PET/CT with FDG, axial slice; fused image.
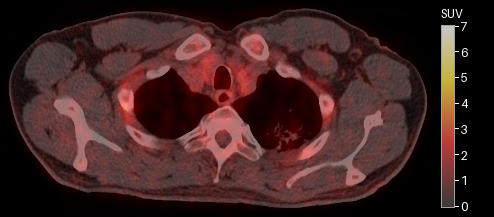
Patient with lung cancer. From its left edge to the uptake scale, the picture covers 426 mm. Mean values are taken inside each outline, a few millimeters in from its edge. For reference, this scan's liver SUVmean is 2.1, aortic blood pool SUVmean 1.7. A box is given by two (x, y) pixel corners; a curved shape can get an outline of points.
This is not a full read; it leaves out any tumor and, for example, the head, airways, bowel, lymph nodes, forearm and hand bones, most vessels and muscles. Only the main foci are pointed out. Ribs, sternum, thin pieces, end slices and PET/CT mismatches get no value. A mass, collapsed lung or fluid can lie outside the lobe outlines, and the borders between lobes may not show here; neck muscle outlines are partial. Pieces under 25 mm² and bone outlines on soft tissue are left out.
The slice passes through the thoracic inlet.
[{"structure": "left upper lobe", "location": "(235, 73)-(318, 145)", "uptake": "SUVmean 0.5, well below the liver"}, {"structure": "right upper lobe", "location": "(135, 71)-(215, 138)", "uptake": "SUVmean 0.7, well below the liver"}, {"structure": "left thyroid lobe", "location": "(230, 59)-(238, 67)"}, {"structure": "right thyroid lobe", "location": "(203, 56)-(223, 73)"}, {"structure": "left deep back muscles", "location": "(224, 156)-(258, 182)", "uptake": "SUVmean 0.8"}, {"structure": "right deep back muscles", "location": "(178, 151)-(214, 178)", "uptake": "SUVmean 0.8"}, {"structure": "left clavicle", "location": "(242, 35)-(270, 60)", "uptake": "SUVmean 1.7"}, {"structure": "right clavicle", "location": "(173, 34)-(209, 59)", "uptake": "SUVmean 1.4"}, {"structure": "left scapula", "location": "outline (377, 111) (381, 123) (369, 130) (353, 158) (353, 165) (364, 175) (360, 181) (347, 183) (347, 168) (342, 164) (294, 178) (320, 162) (346, 157) (362, 139) (364, 119)", "uptake": "SUVmean 1.1"}, {"structure": "right scapula", "location": "outline (65, 95) (81, 107) (88, 124) (118, 148) (89, 140) (84, 146) (86, 165) (81, 170) (73, 164) (76, 155) (74, 123) (54, 105)", "uptake": "SUVmean 1.1"}, {"structure": "vertebrae (parts of two levels)", "location": "(206, 106)-(243, 130) and outline (209, 130) (217, 130) (214, 141) (222, 150) (232, 141) (229, 130) (240, 134) (241, 141) (251, 146) (258, 158) (253, 161) (235, 150) (219, 166) (208, 147) (187, 152) (184, 146) (205, 137)", "uptake": "SUVmean 1.6"}, {"structure": "right ribs", "location": "(147, 66)-(168, 78) and (119, 90)-(132, 110) and (176, 123)-(204, 143) and (127, 126)-(158, 147)"}, {"structure": "left ribs", "location": "(276, 65)-(300, 78) and (319, 96)-(332, 115) and (243, 126)-(264, 154) and (299, 133)-(328, 159)"}]